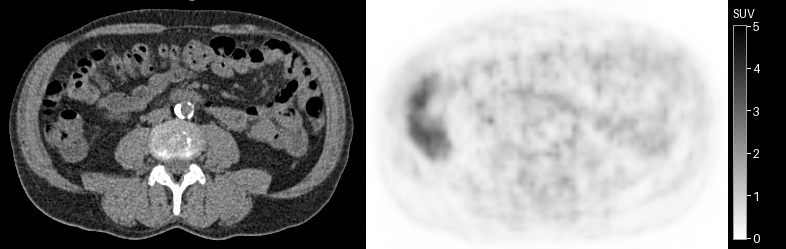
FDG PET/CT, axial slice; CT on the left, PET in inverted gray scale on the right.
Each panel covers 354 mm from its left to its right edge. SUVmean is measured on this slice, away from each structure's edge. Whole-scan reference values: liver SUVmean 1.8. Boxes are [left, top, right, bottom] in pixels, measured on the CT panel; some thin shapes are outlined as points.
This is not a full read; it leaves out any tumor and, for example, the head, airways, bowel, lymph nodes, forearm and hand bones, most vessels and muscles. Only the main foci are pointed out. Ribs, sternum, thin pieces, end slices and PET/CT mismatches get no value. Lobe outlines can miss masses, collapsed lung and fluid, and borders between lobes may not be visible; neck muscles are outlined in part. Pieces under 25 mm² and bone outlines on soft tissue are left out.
Abdomen.
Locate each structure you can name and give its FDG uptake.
On this slice:
- Aorta: [174, 103, 193, 116]; SUVmean 1.1, below the liver
- Inferior vena cava: [148, 108, 170, 122]
- Left deep back muscles: [186, 178, 247, 224]; SUVmean 0.7
- Right deep back muscles: [105, 183, 168, 224]; SUVmean 0.7
- Left psoas: [203, 124, 238, 165]; SUVmean 0.8
- Right psoas: [115, 128, 147, 168]; SUVmean 0.9
- Vertebrae (parts of two levels): [147, 165, 163, 184] and [190, 165, 205, 182] and outline 161,173 165,173 175,186 181,185 186,174 194,173 197,177 180,192 177,213 173,213 172,189 157,181